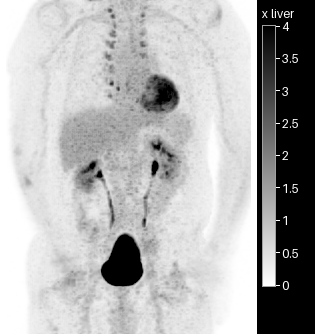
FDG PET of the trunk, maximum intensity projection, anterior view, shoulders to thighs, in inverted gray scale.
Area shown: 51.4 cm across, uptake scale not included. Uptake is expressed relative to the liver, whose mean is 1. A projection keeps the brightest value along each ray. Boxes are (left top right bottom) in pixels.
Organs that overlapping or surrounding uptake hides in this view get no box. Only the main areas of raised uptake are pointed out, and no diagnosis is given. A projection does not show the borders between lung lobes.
From top to bottom:
Heart: (110 65 181 118); peak above 4 times the liver's mean, the top of the scale
Liver: (58 105 158 177); projected value about 1.3 x the liver's mean
Spleen: (143 107 193 149); projected value about 1.0 x the liver's mean
Left kidney: (144 134 184 187); peak above 4 times the liver's mean, the top of the scale
Right kidney: (70 158 103 198); peak above 4 times the liver's mean, the top of the scale
Urinary bladder: (99 232 144 287); peak above 4 times the liver's mean, the top of the scale
A focus of increased uptake lies over a right rib, at (108 77 114 86); peak uptake 3.3 times the liver's mean. A focus of increased uptake lies over the spine, at (115 83 120 91); peak uptake 3.1 times the liver's mean. There is a focus of increased uptake in the lower neck or upper chest, right of the midline (peak uptake 2.8 times the liver's mean), at (109 13 115 19). Focal uptake in the chest, left of the midline, at (135 97 142 103): peak uptake 2.8 times the liver's mean. There is a focus of increased uptake in the chest, left of the midline (peak uptake 2.7 times the liver's mean), at (139 40 146 47). Focal uptake in the chest, right of the midline, at (104 51 112 60): peak uptake 2.4 times the liver's mean. At the edge of a vertebra, degenerative change or muscle can take up FDG; infection, inflammation or a tumor can look the same.
Further increased uptake at (108 198 115 225) (peak uptake 3.2 times the liver's mean) lies outside the named organs, though on this projection it may overlap them. There is also increased uptake at (141 216 146 227) on this projection (peak uptake 3.9 times the liver's mean).